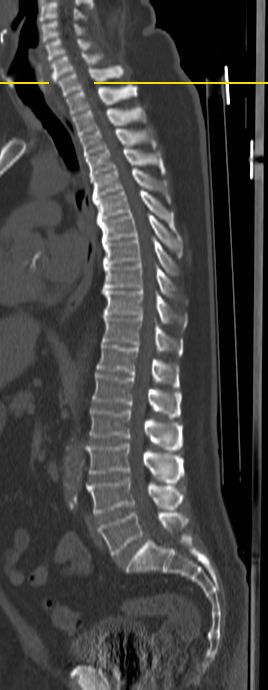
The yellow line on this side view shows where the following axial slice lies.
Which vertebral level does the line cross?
The line runs through the body of C7.
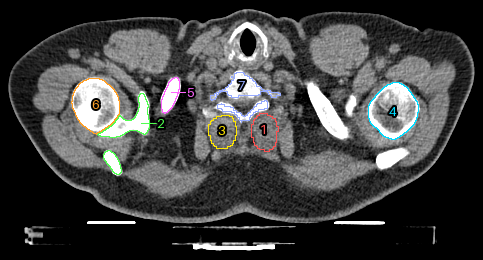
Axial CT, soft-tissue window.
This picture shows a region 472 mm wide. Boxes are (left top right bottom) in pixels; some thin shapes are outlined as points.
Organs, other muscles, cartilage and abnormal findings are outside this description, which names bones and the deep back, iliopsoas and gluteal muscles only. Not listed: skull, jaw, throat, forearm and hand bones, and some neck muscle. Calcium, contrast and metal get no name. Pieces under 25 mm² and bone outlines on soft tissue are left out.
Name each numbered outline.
1: left deep back muscles (part)
2: right scapula
3: right deep back muscles (part)
4: left humerus
5: right clavicle
6: right humerus
7: C7 vertebra
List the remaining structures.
Part of T1: (205 109 212 115)
Left clavicle: outline 310,83 324,96 337,116 354,129 349,137 339,138 325,127 312,102
Left scapula: (377 148 407 168) and (346 96 355 115)